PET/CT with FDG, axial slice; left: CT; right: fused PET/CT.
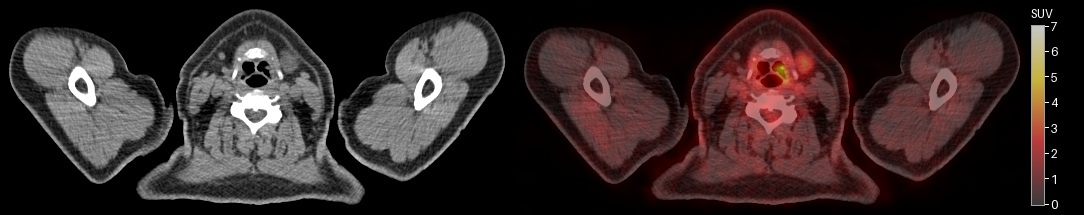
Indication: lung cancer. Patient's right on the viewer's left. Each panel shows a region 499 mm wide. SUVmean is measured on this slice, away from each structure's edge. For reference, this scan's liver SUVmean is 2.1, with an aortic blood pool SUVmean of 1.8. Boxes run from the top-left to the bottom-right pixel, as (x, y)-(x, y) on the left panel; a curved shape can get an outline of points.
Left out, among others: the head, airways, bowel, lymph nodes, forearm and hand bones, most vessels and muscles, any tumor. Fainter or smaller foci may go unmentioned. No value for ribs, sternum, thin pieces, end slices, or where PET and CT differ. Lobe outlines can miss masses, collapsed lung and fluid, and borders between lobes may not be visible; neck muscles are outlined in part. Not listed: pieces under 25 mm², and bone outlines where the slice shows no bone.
Level of the middle cervical spine.
The left humerus is at (414, 69)-(441, 110), mean SUV 0.8. Right humerus (69, 67)-(95, 106): mean SUV 0.8. Cervical vertebra (231, 93)-(281, 132): mean SUV 1.4.
A focus of increased uptake lies in the middle of the neck, near the midline, in front of the spine, at (258, 62)-(274, 84); SUV up to 5.1 here. There is a focus of increased uptake in the middle of the neck, left of the midline, in front of the spine (SUV up to 3.3 here), at (284, 58)-(294, 68).